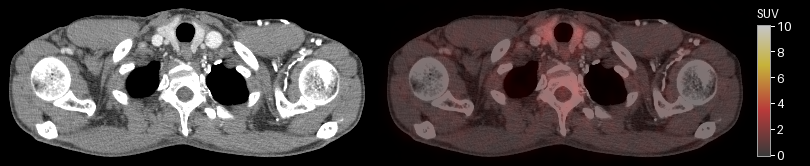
FDG PET/CT, transverse slice; CT on the left, PET fused with CT on the right.
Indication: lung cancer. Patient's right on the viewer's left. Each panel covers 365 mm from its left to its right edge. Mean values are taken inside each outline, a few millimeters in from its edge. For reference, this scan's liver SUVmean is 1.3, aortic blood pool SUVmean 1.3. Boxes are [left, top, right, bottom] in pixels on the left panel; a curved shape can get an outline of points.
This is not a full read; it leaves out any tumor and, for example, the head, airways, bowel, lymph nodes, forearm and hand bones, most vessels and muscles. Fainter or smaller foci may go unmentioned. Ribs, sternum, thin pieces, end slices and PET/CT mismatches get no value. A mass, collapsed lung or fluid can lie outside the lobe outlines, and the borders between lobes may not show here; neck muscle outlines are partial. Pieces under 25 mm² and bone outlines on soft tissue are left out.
Level of the thoracic inlet.
Anatomy and uptake:
Left upper lobe: [207, 64, 248, 104]; SUVmean 0.2, well below the liver
Right upper lobe: [127, 61, 158, 97]
Left thyroid lobe: [191, 23, 204, 52]
Right thyroid lobe: [157, 20, 179, 48]
Left deep back muscles: [190, 112, 214, 134]; SUVmean 0.7
Right deep back muscles: [153, 105, 178, 132]; SUVmean 0.6
Left clavicle: [234, 41, 258, 72]
Right clavicle: [113, 38, 132, 63]
Left humerus: [298, 60, 339, 106]; SUVmean 0.3
Right humerus: [31, 57, 70, 102]; SUVmean 0.3
Left scapula: [276, 90, 317, 117] and [317, 122, 337, 138]; SUVmean 0.5
Right scapula: [52, 90, 94, 114] and [36, 121, 57, 138]; SUVmean 0.6
Vertebrae (parts of three levels): [172, 64, 188, 71] and [165, 72, 201, 134] and [204, 108, 214, 118]
Right ribs: [119, 64, 133, 72] and [158, 75, 168, 89] and [113, 90, 124, 103]
Left ribs: [236, 65, 249, 77] and [200, 75, 207, 88] and [250, 92, 258, 104] and [216, 107, 232, 118]